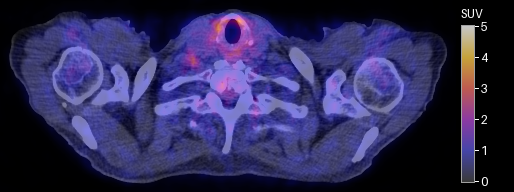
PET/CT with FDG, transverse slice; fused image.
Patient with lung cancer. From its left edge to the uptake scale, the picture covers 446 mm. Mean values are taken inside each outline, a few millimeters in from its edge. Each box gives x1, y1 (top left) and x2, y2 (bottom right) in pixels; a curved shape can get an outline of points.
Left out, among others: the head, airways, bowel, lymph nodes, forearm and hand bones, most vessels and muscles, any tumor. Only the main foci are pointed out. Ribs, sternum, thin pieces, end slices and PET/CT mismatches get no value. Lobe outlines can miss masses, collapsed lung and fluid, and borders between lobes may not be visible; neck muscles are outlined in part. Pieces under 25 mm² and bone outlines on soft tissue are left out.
Lower neck and top of the chest.
On this slice:
- Left deep back muscles: x1=236 y1=117 x2=264 y2=148; SUVmean 0.8
- Right deep back muscles: x1=191 y1=114 x2=222 y2=147; SUVmean 0.9
- Left clavicle: x1=289 y1=47 x2=313 y2=84; SUVmean 0.6
- Right clavicle: x1=131 y1=57 x2=156 y2=101; SUVmean 0.7
- Left humerus: x1=353 y1=57 x2=403 y2=112; SUVmean 0.8
- Right humerus: x1=53 y1=46 x2=102 y2=104; SUVmean 0.9
- Left scapula: x1=322 y1=71 x2=372 y2=118 and outline 372,127 378,130 376,137 361,158 354,161 354,155 365,133; SUVmean 1.0
- Right scapula: x1=87 y1=65 x2=130 y2=106 and x1=72 y1=115 x2=96 y2=148; SUVmean 0.8
- Vertebrae (parts of three levels): x1=214 y1=60 x2=227 y2=67 and x1=234 y1=62 x2=244 y2=67 and x1=211 y1=71 x2=247 y2=90 and outline 209,94 214,94 221,107 228,111 246,94 266,110 265,113 241,113 238,116 226,152 223,147 227,141 227,126 223,117 217,111 198,113 193,109; SUVmean 1.5
- Right ribs: x1=193 y1=71 x2=210 y2=80 and x1=163 y1=77 x2=191 y2=90 and x1=156 y1=95 x2=201 y2=115
- Left ribs: x1=247 y1=70 x2=261 y2=81 and x1=274 y1=77 x2=298 y2=90 and x1=255 y1=94 x2=306 y2=116
There is a focus of increased uptake in the lower neck, near the midline (peak SUV 3.3 in this picture), at x1=235 y1=18 x2=243 y2=24. A focus of increased uptake lies in the lower neck, near the midline, at x1=215 y1=22 x2=221 y2=32; peak SUV 3.3 in this picture.